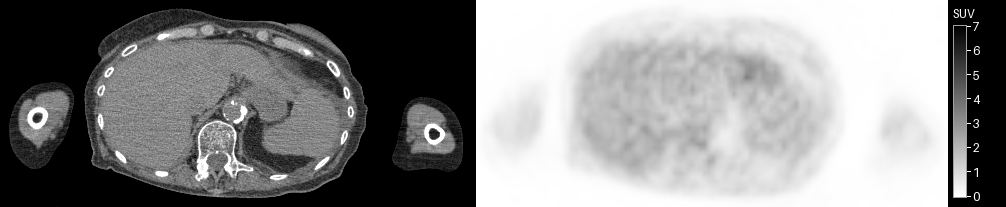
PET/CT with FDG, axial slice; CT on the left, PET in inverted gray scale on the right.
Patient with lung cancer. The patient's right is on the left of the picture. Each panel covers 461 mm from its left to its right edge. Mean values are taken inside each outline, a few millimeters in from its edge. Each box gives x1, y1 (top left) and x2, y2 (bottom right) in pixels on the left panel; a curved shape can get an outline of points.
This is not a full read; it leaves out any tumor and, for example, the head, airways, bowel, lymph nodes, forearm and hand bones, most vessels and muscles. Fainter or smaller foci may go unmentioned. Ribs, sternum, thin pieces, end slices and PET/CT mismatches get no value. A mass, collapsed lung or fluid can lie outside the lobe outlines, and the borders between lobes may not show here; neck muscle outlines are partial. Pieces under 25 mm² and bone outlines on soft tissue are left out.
Abdominal level.
[{"structure": "liver", "location": "x1=103 y1=41 x2=283 y2=165", "uptake": "SUVmean 1.9"}, {"structure": "spleen", "location": "x1=262 y1=89 x2=338 y2=156", "uptake": "SUVmean 1.7"}, {"structure": "stomach", "location": "x1=247 y1=84 x2=285 y2=119", "uptake": "SUVmean 1.6"}, {"structure": "aorta", "location": "x1=222 y1=100 x2=246 y2=120", "uptake": "SUVmean 1.6"}, {"structure": "inferior vena cava", "location": "x1=189 y1=97 x2=208 y2=114", "uptake": "SUVmean 1.6"}, {"structure": "left deep back muscles", "location": "x1=226 y1=174 x2=269 y2=190", "uptake": "SUVmean 0.9"}, {"structure": "right deep back muscles", "location": "x1=173 y1=171 x2=211 y2=190"}, {"structure": "left humerus", "location": "x1=424 y1=123 x2=444 y2=144", "uptake": "SUVmean 0.6"}, {"structure": "right humerus", "location": "x1=28 y1=107 x2=47 y2=128", "uptake": "SUVmean 0.7"}, {"structure": "vertebra", "location": "x1=196 y1=121 x2=252 y2=179", "uptake": "SUVmean 2.1"}, {"structure": "right ribs", "location": "x1=122 y1=44 x2=135 y2=56 and x1=105 y1=67 x2=112 y2=76 and x1=98 y1=84 x2=104 y2=94 and x1=98 y1=114 x2=103 y2=128 and x1=116 y1=151 x2=124 y2=162 and x1=156 y1=172 x2=166 y2=176"}, {"structure": "left ribs", "location": "x1=327 y1=61 x2=338 y2=76 and x1=344 y1=87 x2=349 y2=97 and x1=347 y1=106 x2=352 y2=116 and x1=341 y1=131 x2=346 y2=143 and x1=315 y1=157 x2=328 y2=168 and x1=270 y1=175 x2=286 y2=179"}]